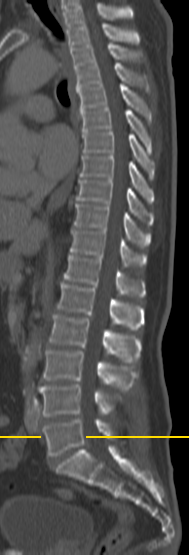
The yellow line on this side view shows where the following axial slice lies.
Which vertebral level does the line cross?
The slice is at L5.
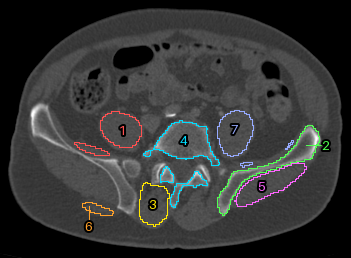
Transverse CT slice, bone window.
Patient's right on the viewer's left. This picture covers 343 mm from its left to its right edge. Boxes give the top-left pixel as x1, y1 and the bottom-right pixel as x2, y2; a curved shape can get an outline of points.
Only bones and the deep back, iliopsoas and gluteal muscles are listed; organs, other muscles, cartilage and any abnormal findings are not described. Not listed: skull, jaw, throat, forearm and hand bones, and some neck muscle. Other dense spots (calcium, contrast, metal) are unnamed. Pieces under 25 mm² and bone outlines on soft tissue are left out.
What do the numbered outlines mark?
1: right psoas and iliacus
2: left iliac bone
3: right paraspinal muscles
4: L5
5: left gluteus medius
6: right gluteus maximus
7: left psoas and iliacus
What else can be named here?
Right iliac bone: outline 42,100 47,103 50,118 66,142 90,156 118,160 122,175 136,193 133,213 130,215 117,207 119,194 106,170 78,153 63,149 41,136 33,136 31,108
Sacrum: x1=122 y1=159 x2=139 y2=176 and x1=219 y1=168 x2=226 y2=175
Left paraspinal muscles: x1=179 y1=191 x2=213 y2=227
Right gluteus medius: x1=36 y1=140 x2=115 y2=199